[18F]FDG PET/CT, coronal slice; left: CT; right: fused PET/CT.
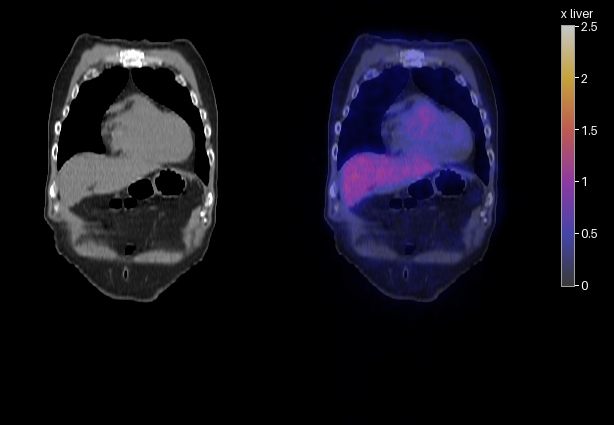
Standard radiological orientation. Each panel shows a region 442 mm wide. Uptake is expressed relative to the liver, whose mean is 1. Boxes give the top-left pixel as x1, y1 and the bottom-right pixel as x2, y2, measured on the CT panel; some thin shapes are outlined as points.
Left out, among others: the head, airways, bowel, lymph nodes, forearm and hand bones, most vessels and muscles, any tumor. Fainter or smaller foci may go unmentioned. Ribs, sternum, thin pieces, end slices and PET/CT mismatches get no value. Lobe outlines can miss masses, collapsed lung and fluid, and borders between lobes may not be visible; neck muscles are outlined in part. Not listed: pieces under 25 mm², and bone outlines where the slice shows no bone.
The plane lies in the front part of the trunk.
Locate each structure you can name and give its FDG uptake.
Liver x1=59 y1=153 x2=160 y2=208: here 0.9 times the whole liver's mean. The right lower lobe is at x1=57 y1=156 x2=67 y2=168. The right middle lobe is at x1=58 y1=100 x2=111 y2=158, mean uptake 0.2 times the liver's. The left upper lobe is at outline 133,69 152,69 153,72 158,72 159,69 167,69 168,72 172,72 172,80 179,84 180,87 185,87 185,90 188,91 191,105 198,109 202,122 203,149 208,159 207,183 195,171 197,155 196,131 190,122 180,115 179,111 175,111 171,105 165,105 164,102 160,102 159,99 155,99 154,96 150,96 149,93 142,90 142,87 138,86 132,77, mean uptake 0.2 times the liver's. The right upper lobe is at x1=73 y1=69 x2=126 y2=102, mean uptake 0.2 times the liver's. Stomach, x1=126 y1=169 x2=185 y2=196, mean uptake 0.2 times the liver's. The myocardium is at x1=154 y1=112 x2=193 y2=161, mean uptake 0.5 times the liver's. Left ventricle x1=164 y1=122 x2=188 y2=158: mean uptake 0.5 times the liver's. The right ventricle is at x1=114 y1=97 x2=167 y2=161, mean uptake 0.6 times the liver's. The sternum is at x1=120 y1=50 x2=144 y2=65. Right ribs at x1=73 y1=87 x2=78 y2=96 and x1=63 y1=106 x2=68 y2=115 and x1=56 y1=122 x2=60 y2=133 and x1=52 y1=144 x2=57 y2=158. Left ribs at x1=176 y1=75 x2=184 y2=83 and x1=191 y1=91 x2=196 y2=105 and x1=200 y1=109 x2=205 y2=118 and x1=204 y1=128 x2=210 y2=136 and x1=208 y1=150 x2=213 y2=165 and x1=208 y1=194 x2=211 y2=196.